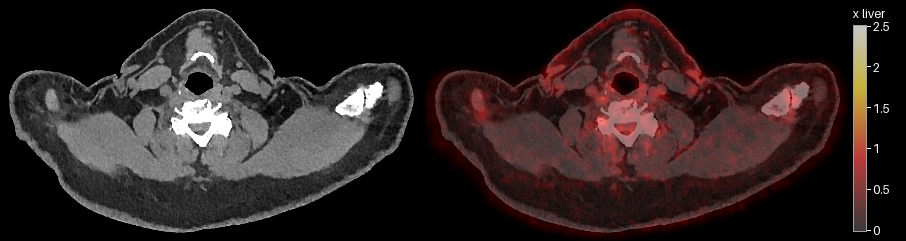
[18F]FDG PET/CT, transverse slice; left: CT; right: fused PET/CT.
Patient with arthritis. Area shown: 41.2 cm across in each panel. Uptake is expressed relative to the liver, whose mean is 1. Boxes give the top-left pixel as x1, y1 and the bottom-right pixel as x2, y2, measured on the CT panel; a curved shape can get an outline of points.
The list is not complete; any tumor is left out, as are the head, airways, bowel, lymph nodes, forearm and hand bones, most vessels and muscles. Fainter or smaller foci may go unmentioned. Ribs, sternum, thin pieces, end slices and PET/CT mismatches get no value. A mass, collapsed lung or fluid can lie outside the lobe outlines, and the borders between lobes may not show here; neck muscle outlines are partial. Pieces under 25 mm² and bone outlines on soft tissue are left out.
Level of the middle cervical spine.
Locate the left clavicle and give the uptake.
At x1=332 y1=88 x2=364 y2=115; about 0.3 x liver.
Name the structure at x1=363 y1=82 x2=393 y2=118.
Left scapula.
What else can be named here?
Left paraspinal muscles (part): x1=216 y1=146 x2=224 y2=156
Cervical vertebrae (parts of two levels): x1=187 y1=100 x2=204 y2=107 and x1=170 y1=101 x2=230 y2=147; about 0.6 x liver